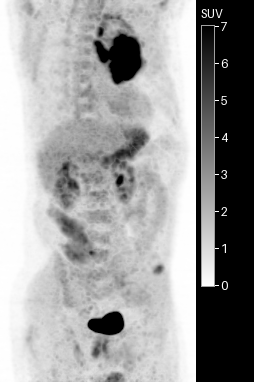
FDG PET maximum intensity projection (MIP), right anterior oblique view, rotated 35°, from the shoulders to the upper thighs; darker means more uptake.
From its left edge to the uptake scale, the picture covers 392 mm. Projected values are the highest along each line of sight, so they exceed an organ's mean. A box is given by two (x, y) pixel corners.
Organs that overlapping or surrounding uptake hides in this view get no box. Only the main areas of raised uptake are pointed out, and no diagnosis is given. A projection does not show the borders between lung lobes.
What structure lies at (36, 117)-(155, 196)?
Liver, projected value about SUV 2.7.
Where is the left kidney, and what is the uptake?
At (106, 154)-(141, 208); peak over SUV 7, where the scale ends.
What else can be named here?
Urinary bladder: (85, 309)-(126, 339); peak over SUV 7, where the scale ends
Right kidney: (47, 159)-(87, 213); peak SUV 6.5 in this picture
An area of increased uptake lies in the chest, left of the midline, covering (91, 11)-(146, 85); peak over SUV 7, where the scale ends. A focus of increased uptake lies over the spine, at (88, 250)-(96, 256); peak SUV 6.1 in this picture. Focal uptake in the region below the hip bones, near the midline, at (106, 372)-(120, 381): peak SUV 5.1 in this picture. Focal uptake over the left hip bone, at (154, 264)-(162, 273): peak SUV 5.0 in this picture. There is a focus of increased uptake in the lower neck or upper chest, near the midline (peak SUV 3.6 in this picture), at (94, 0)-(105, 21).
Further increased uptake at (59, 216)-(88, 244), (91, 341)-(101, 357), (71, 249)-(84, 261) and (101, 339)-(108, 352) (highest among them: peak SUV 5.4 in this picture) lies outside the named organs, though on this projection it may overlap them.